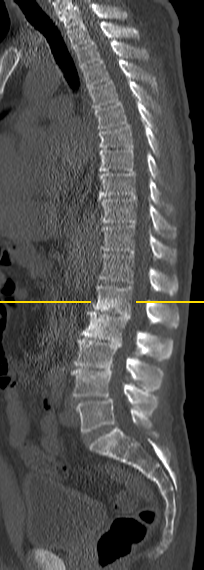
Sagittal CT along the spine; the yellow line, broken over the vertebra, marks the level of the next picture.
The line crosses the L1 vertebral body.
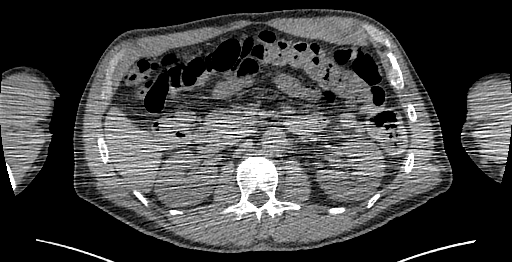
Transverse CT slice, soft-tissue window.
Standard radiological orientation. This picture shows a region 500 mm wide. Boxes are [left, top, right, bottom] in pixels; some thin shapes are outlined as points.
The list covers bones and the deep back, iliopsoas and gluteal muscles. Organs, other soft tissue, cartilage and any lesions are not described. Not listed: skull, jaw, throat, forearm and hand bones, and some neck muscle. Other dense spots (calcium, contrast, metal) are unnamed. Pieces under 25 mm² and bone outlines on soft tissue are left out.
On this slice:
L1 vertebra: [223, 157, 299, 218]
Left 8th rib: [392, 73, 402, 87]
Left 9th rib: [408, 105, 416, 120]
Left 10th rib: [405, 154, 413, 172]
Left 11th rib: [368, 194, 379, 207]
Left 12th rib: [329, 208, 344, 212]
Right 10th rib: [98, 139, 106, 163]
Right 11th rib: [134, 191, 146, 204]
Right 12th rib: [171, 210, 182, 213]
Left deep back muscles: [264, 210, 344, 240]
Right deep back muscles: [178, 216, 256, 243]
Left psoas: [283, 162, 307, 198]
Right psoas: [215, 168, 234, 201]